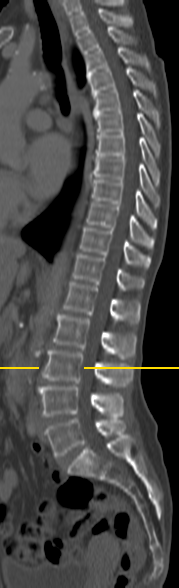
The yellow line on this side view shows where the following axial slice lies.
The slice is at L3.
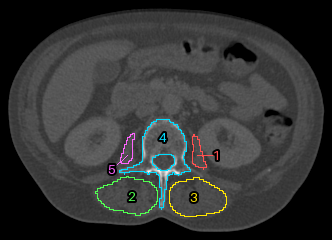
Transverse CT slice, bone window.
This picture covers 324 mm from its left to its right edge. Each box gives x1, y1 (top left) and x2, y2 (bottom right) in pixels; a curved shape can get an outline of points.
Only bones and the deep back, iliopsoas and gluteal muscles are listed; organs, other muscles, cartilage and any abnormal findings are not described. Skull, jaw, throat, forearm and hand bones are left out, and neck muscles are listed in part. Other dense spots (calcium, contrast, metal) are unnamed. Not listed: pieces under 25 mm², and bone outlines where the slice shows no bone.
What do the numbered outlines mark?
1: left psoas
2: right deep back muscles
3: left deep back muscles
4: L3 vertebra
5: right psoas